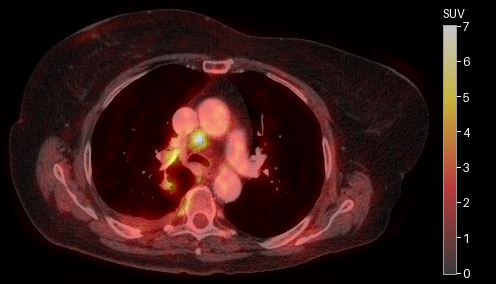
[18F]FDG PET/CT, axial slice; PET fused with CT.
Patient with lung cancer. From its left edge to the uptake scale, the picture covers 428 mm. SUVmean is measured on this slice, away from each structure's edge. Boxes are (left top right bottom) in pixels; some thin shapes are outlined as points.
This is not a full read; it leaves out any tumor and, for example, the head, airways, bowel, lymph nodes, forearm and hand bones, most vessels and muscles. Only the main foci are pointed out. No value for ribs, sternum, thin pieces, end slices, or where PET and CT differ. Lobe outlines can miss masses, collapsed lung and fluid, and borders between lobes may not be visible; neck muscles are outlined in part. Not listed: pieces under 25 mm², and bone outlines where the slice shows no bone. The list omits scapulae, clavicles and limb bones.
Chest.
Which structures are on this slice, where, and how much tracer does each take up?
| Structure | Location | Uptake |
|---|---|---|
| left lower lobe | (226 198 306 237) | SUVmean about 0.5 |
| left upper lobe | (229 72 323 212) | SUVmean about 0.5 |
| right upper lobe | (92 65 208 218) | SUVmean about 0.6 |
| aorta | (198 99 228 135) and (213 168 240 201) | SUVmean about 2.8 |
| pulmonary artery | (224 130 249 174) | - |
| left deep back muscles | (203 238 235 254) | SUVmean about 0.9 |
| right deep back muscles | (156 235 192 251) | SUVmean about 1.2 |
| sternum | (203 60 231 72) | - |
| vertebra | (169 187 228 238) | SUVmean about 2.5 |
| right ribs | (104 72 145 104) and (84 142 91 181) and (106 218 140 237) and (164 225 171 230) | - |
| left ribs | (267 73 305 101) and (323 138 331 177) and outline 307,216 309,220 305,228 291,240 274,248 266,248 261,244 288,232 | - |
Focal uptake in the chest, near the midline, next to the aorta, at (189 130 207 149): peak over SUV 7, where the scale ends. A focus of increased uptake lies in the chest, right of the midline, next to the right upper lobe, at (166 149 179 163); peak SUV 5.0 in this picture. A focus of increased uptake lies in the right lung field, in or next to the right upper lobe, at (166 183 174 188); peak SUV 4.2 in this picture.